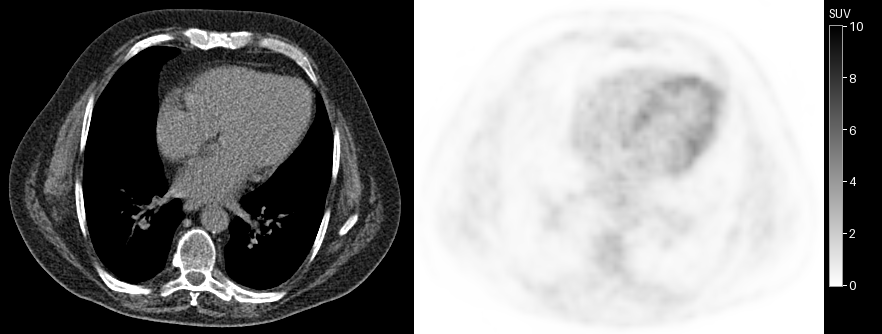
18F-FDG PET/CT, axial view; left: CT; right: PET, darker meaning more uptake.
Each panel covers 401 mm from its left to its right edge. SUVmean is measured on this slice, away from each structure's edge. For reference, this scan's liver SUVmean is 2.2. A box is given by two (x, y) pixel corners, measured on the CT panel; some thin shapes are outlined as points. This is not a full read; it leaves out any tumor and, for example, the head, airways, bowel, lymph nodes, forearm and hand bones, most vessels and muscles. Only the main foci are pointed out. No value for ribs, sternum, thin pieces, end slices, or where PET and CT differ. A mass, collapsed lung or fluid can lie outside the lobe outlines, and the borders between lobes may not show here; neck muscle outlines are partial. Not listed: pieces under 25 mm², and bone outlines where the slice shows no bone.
Chest.
Outlined structures:
Lower lobe of the left lung: (226, 173)-(329, 289); mean SUV 0.5, well below the liver
Lower lobe of the right lung: (84, 155)-(181, 283); mean SUV 0.5, well below the liver
Middle lobe of the right lung: (85, 47)-(178, 169); mean SUV 0.4, well below the liver
Upper lobe of the left lung: outline (318, 95) (331, 130) (331, 172) (306, 175) (268, 197) (259, 197) (253, 191) (265, 184) (306, 138) (315, 121); mean SUV 0.4, well below the liver
Heart muscle: outline (278, 78) (295, 79) (305, 85) (311, 96) (311, 118) (288, 160) (271, 177) (256, 181) (250, 178) (250, 173) (265, 167) (275, 157) (301, 118) (303, 98) (299, 91) (291, 86) (275, 87) (262, 95) (248, 114) (220, 140) (216, 128) (247, 91); mean SUV 2.8, above the liver
Left atrium: (175, 144)-(248, 201); mean SUV 1.6, below the liver
Right atrium: (155, 102)-(214, 161); mean SUV 1.6, below the liver
Left ventricle: (221, 87)-(302, 174); mean SUV 2.3, similar to the liver
Right ventricle: (181, 65)-(277, 130); mean SUV 1.8, below the liver
Aorta: (201, 207)-(228, 232); mean SUV 1.5, below the liver
Left paraspinal muscles: (201, 295)-(238, 312); mean SUV 0.6
Right paraspinal muscles: (147, 292)-(188, 307); mean SUV 0.7
Left scapula: (341, 216)-(356, 233)
Sternum: (204, 33)-(233, 48)
Vertebrae (parts of two levels): (161, 230)-(231, 300) and (190, 292)-(198, 304); mean SUV 1.9
Right ribs: (81, 99)-(92, 150) and (76, 184)-(84, 235) and outline (99, 270) (124, 284) (149, 288) (149, 292) (148, 294) (143, 292) (136, 294) (135, 292) (116, 291) (105, 283)
Left ribs: (301, 59)-(315, 83) and (332, 131)-(338, 178) and (310, 211)-(328, 261) and outline (216, 272) (236, 287) (256, 295) (283, 294) (269, 301) (238, 300) (217, 278)